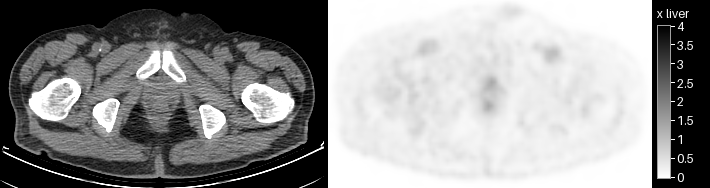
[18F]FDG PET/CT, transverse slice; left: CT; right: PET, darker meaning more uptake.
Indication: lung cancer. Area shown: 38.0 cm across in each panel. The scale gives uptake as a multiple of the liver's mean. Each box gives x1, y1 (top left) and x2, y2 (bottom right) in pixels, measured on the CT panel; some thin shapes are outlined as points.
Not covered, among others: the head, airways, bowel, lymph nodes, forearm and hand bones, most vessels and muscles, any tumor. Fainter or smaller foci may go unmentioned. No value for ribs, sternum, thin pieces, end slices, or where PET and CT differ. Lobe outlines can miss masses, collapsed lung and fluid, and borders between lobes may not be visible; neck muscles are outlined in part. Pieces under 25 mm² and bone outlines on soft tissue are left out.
Pelvic level.
Right femoral artery at x1=94 y1=44 x2=99 y2=49. The left gluteus maximus is at x1=172 y1=129 x2=283 y2=164, mean uptake 0.2 times the liver's. The right gluteus maximus is at x1=32 y1=124 x2=142 y2=161, mean uptake 0.3 times the liver's. Left iliopsoas x1=236 y1=65 x2=255 y2=82: mean uptake 0.3 times the liver's. The right iliopsoas is at x1=66 y1=58 x2=88 y2=78, mean uptake 0.3 times the liver's. Left ischium, x1=199 y1=104 x2=224 y2=138, mean uptake 0.3 times the liver's. Left pubic bone, x1=162 y1=50 x2=185 y2=82, mean uptake 0.4 times the liver's. Right ischium x1=93 y1=98 x2=118 y2=131: mean uptake 0.4 times the liver's. Right pubic bone x1=137 y1=51 x2=159 y2=78: mean uptake 0.5 times the liver's. Left femur x1=241 y1=83 x2=292 y2=123: mean uptake 0.3 times the liver's. Right femur, x1=30 y1=77 x2=80 y2=120, mean uptake 0.4 times the liver's.